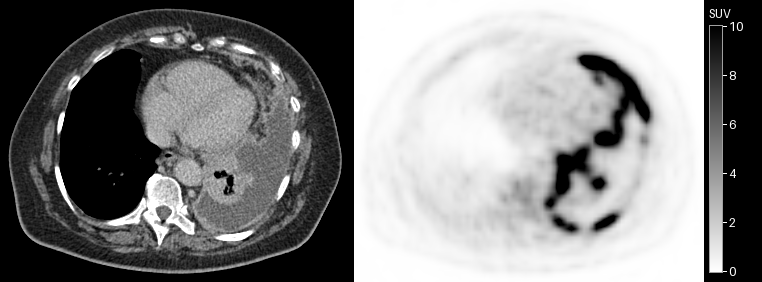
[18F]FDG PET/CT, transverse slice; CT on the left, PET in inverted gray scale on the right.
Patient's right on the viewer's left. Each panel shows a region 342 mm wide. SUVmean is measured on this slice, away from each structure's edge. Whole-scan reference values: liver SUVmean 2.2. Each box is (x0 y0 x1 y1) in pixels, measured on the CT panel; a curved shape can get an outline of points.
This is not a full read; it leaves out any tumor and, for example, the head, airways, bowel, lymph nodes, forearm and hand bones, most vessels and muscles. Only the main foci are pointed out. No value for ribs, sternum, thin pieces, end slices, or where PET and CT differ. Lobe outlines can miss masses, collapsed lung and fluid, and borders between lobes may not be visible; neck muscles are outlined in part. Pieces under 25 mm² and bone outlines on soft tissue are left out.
The slice passes through the chest.
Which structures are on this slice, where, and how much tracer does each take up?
| Structure | Location | Uptake |
|---|---|---|
| right lower lobe | (60 107 157 218) | SUVmean 0.6, well below the liver |
| right middle lobe | (63 50 139 130) | SUVmean 0.4, well below the liver |
| myocardium | outline 232,85 248,88 256,96 257,110 250,129 230,149 220,152 203,150 198,143 219,142 246,121 251,112 251,97 245,92 223,96 191,122 188,132 184,130 184,116 204,96 | SUVmean 3.1, above the liver |
| left atrium | (188 134 197 144) | - |
| right atrium | (141 85 180 142) | SUVmean 1.8, below the liver |
| left ventricle | (188 93 251 144) | SUVmean 2.4, similar to the liver |
| right ventricle | (160 60 237 118) | SUVmean 1.8, below the liver |
| aorta | (174 159 200 182) | SUVmean 2.0, similar to the liver |
| inferior vena cava | (146 130 171 147) | - |
| left deep back muscles | (164 230 208 250) | SUVmean 1.4 |
| right deep back muscles | (111 223 153 247) | SUVmean 1.1 |
| vertebrae (parts of two levels) | (144 175 194 234) and (147 218 168 243) | - |
| right ribs | (94 50 111 62) and (67 76 79 90) and (58 113 63 133) and (55 167 74 212) and (109 199 145 224) | - |
| left ribs | (272 65 284 79) and (291 97 299 112) and (292 131 299 149) and (277 176 288 199) and (181 205 188 218) and (214 231 251 240) | - |
An area of increased uptake lies in the chest, left of the midline, covering (222 51 299 151); peak above SUV 10, the top of the scale. An area of increased uptake lies in the chest, left of the midline, next to the spine, covering (179 155 255 235); peak above SUV 10, the top of the scale. A focus of increased uptake lies in the chest, left of the midline, next to a left rib, at (232 209 269 233); peak above SUV 10, the top of the scale. A focus of increased uptake lies in the spine, at (162 183 165 191); peak SUV 4.4 in this picture. A focus of increased uptake lies in the chest, near the midline, next to the spine, at (167 209 171 215); peak SUV 3.4 in this picture. At the edge of a vertebra, degenerative change or muscle can take up FDG; infection, inflammation or a tumor can look the same.